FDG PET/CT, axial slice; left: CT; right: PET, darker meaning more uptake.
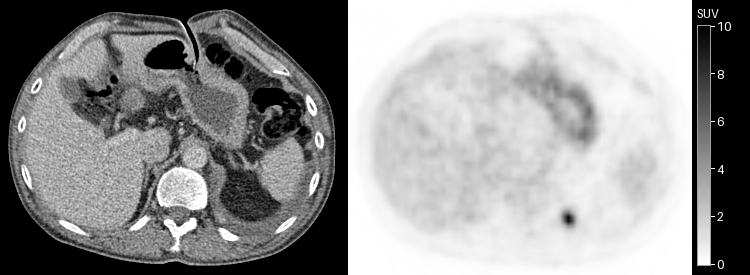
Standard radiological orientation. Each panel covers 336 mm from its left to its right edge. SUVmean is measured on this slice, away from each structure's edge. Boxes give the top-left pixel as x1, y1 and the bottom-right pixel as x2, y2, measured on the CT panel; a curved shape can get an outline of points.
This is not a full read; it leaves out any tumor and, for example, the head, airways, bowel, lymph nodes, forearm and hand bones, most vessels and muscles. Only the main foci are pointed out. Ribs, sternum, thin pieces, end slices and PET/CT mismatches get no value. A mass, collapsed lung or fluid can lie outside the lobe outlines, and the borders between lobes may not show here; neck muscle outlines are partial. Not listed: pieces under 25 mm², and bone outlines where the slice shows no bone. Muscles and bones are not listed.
The slice passes through the abdomen.
Structures:
- Left adrenal gland: x1=229 y1=154 x2=237 y2=167
- Right adrenal gland: x1=144 y1=165 x2=151 y2=187
- Gallbladder: x1=59 y1=77 x2=80 y2=102; SUVmean about 1.5
- Liver: x1=26 y1=38 x2=171 y2=228 and x1=112 y1=34 x2=172 y2=80 and x1=133 y1=98 x2=143 y2=107; SUVmean about 1.9
- Spleen: x1=259 y1=138 x2=303 y2=201; SUVmean about 1.8
- Stomach: x1=141 y1=37 x2=248 y2=148 and x1=123 y1=89 x2=140 y2=107; SUVmean about 3.0; within 1 cm of its outline or inside it: peak SUV 5.8 in this picture
- Aorta: x1=183 y1=145 x2=206 y2=168; SUVmean about 1.7
- Inferior vena cava: x1=143 y1=145 x2=168 y2=164; SUVmean about 1.9
- Portal and splenic vein: x1=104 y1=128 x2=140 y2=148; SUVmean about 1.9
There is also increased uptake at x1=214 y1=211 x2=226 y2=226 (peak SUV 9.7 in this picture).